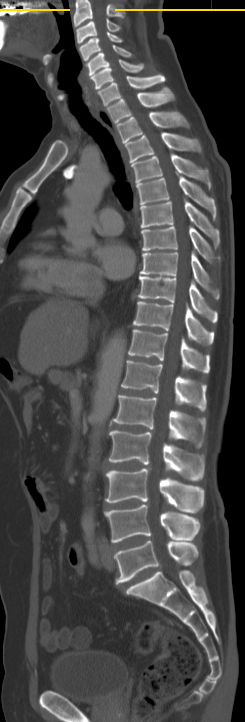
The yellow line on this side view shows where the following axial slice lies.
The slice is at C2.
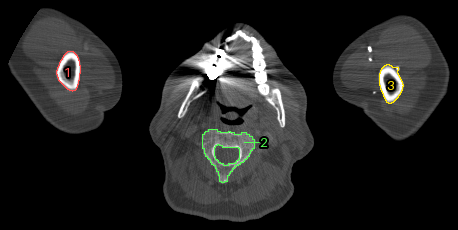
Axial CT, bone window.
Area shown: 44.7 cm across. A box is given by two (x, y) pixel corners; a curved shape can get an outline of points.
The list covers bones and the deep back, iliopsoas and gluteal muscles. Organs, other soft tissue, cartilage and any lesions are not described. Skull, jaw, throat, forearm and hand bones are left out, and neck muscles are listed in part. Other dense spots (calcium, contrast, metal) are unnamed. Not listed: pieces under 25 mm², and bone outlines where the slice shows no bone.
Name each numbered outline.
1: right humerus
2: C2 vertebra
3: left humerus